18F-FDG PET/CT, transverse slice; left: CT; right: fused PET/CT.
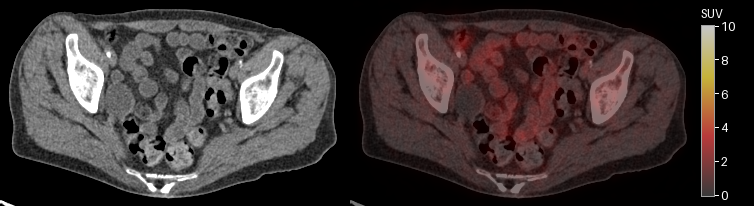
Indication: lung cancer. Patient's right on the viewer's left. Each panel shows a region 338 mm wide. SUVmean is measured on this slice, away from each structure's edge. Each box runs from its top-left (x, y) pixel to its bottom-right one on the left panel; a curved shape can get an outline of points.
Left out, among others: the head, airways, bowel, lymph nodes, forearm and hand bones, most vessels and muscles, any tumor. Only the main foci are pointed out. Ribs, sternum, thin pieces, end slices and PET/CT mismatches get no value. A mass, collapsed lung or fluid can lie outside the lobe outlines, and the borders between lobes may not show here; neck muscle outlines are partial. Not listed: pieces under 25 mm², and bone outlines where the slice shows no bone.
The slice passes through the pelvis.
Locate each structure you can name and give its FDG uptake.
Structures:
Left external iliac artery: (237, 59) to (242, 66)
Right external iliac artery: (104, 47) to (112, 56)
Left external iliac vein: (229, 64) to (239, 78)
Right external iliac vein: (109, 54) to (117, 66)
Left gluteus maximus: outline (315, 114) (319, 119) (316, 132) (303, 146) (255, 161) (220, 178) (207, 176) (213, 164) (255, 137) (297, 124); SUVmean 0.5
Right gluteus maximus: outline (24, 90) (53, 116) (66, 120) (105, 144) (119, 157) (126, 176) (113, 175) (102, 167) (38, 143) (24, 119); SUVmean 0.5
Left gluteus medius: outline (310, 57) (322, 65) (325, 74) (325, 90) (317, 112) (297, 123) (264, 127) (303, 92) (306, 86) (304, 62); SUVmean 0.6
Right gluteus medius: (23, 36) to (57, 109); SUVmean 0.6
Left gluteus minimus: outline (290, 54) (299, 57) (299, 79) (282, 109) (266, 119) (264, 117) (274, 106) (286, 76); SUVmean 0.6
Right gluteus minimus: (46, 34) to (75, 103); SUVmean 0.6
Left iliopsoas: outline (277, 37) (286, 37) (288, 44) (283, 49) (274, 50) (259, 72) (240, 78) (238, 71) (244, 62); SUVmean 0.8
Right iliopsoas: (67, 22) to (105, 67); SUVmean 0.8
Left ilium: (240, 51) to (282, 123); SUVmean 1.2
Right ilium: (66, 34) to (103, 112); SUVmean 1.1
Coccyx or lowest sacrum: outline (127, 168) (137, 171) (143, 177) (146, 174) (185, 176) (192, 173) (196, 176) (177, 181) (168, 192) (163, 192) (162, 181) (155, 181) (156, 189) (152, 190) (139, 176) (127, 172)